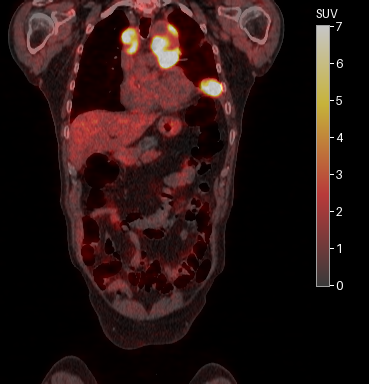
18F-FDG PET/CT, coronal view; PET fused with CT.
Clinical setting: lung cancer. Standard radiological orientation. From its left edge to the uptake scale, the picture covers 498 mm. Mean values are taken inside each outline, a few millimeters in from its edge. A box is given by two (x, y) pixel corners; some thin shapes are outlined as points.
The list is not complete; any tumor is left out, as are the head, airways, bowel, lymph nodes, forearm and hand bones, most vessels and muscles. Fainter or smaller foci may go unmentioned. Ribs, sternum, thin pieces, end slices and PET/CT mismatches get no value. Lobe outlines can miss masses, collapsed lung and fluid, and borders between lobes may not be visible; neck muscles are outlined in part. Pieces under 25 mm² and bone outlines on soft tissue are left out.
The plane lies in the middle of the trunk.
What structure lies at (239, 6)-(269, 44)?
Left humerus, mean SUV 0.5.
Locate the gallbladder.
At (84, 148)-(91, 156).
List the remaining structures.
Upper lobe of the right lung: (75, 11)-(128, 83); mean SUV 0.3
Liver: (68, 111)-(157, 169); mean SUV 1.9
Pancreas: (135, 148)-(160, 166); mean SUV 1.3
Vertebra: (136, 0)-(157, 12); mean SUV 2.0
Left scapula: (218, 6)-(241, 25); mean SUV 0.7
Aorta: (152, 22)-(177, 44) and (133, 66)-(148, 83); mean SUV 1.3 away from the focus
Right scapula: (50, 9)-(74, 35) and (34, 0)-(51, 5); mean SUV 1.0
Upper lobe of the left lung: (167, 9)-(217, 87); mean SUV 0.8
Left atrium: (157, 79)-(165, 89)
Stomach with its contents: (115, 139)-(156, 164) and (158, 116)-(180, 136); mean SUV 1.8
Portal or splenic vein: (112, 133)-(118, 136)
Right atrium: (119, 79)-(151, 111); mean SUV 1.2
Middle lobe of the right lung: (70, 71)-(122, 117); mean SUV 0.4
Right ribs: outline (120, 0) (130, 0) (133, 2) (134, 6) (125, 5) (124, 3) (122, 5) (117, 5) (109, 14) (101, 18) (101, 13) (103, 13) (109, 7) (114, 6) and (86, 24)-(93, 33) and (77, 45)-(81, 51) and (74, 64)-(78, 72) and (70, 81)-(74, 89) and (67, 101)-(70, 111) and (64, 126)-(67, 138) and (68, 163)-(70, 169)
Pulmonary artery: (137, 51)-(171, 65); mean SUV 1.1
Heart muscle: outline (167, 71) (179, 71) (191, 84) (191, 93) (188, 100) (176, 110) (158, 108) (153, 104) (152, 100) (155, 99) (164, 105) (171, 105) (182, 95) (184, 91) (182, 82) (172, 76) (166, 76); mean SUV 1.2
Right ventricle: (142, 105)-(154, 113)
Right humerus: (27, 13)-(53, 53); mean SUV 0.5
Left ribs: (159, 0)-(168, 5) and (178, 4)-(191, 16) and (200, 24)-(206, 31) and (213, 45)-(217, 53) and (216, 64)-(220, 72) and (221, 82)-(224, 91) and (225, 103)-(229, 113) and (230, 129)-(234, 143)
Left ventricle: (150, 77)-(183, 104); mean SUV 1.2
Focal uptake in the chest, left of the midline, next to the aorta and the upper lobe of the left lung, at (150, 36)-(180, 68): peak above the display maximum of SUV 7. A focus of increased uptake lies in the chest, left of the midline, next to the upper lobe of the left lung and a left rib, at (198, 79)-(221, 96); peak above the display maximum of SUV 7. A focus of increased uptake lies in the chest, right of the midline, next to the upper lobe of the right lung, at (120, 28)-(138, 53); peak above the display maximum of SUV 7. There is a focus of increased uptake at the edge of the aorta (peak above the display maximum of SUV 7), at (167, 24)-(176, 35).